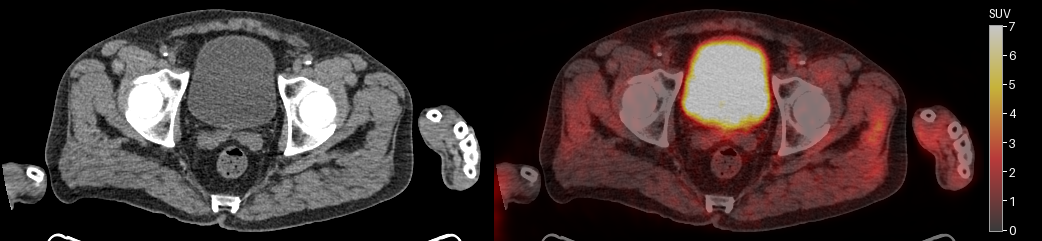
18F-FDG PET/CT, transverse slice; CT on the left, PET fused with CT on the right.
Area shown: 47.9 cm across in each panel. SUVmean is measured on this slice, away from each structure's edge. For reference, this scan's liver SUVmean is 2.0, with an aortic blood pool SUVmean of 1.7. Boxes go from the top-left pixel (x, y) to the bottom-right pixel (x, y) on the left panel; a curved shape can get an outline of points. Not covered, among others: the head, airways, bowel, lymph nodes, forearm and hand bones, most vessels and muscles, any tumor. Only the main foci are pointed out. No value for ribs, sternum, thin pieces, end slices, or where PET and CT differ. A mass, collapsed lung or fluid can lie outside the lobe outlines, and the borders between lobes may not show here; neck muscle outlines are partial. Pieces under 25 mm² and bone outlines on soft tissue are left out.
Pelvic level.
Outlined structures:
- Urinary bladder: (188, 36) to (275, 127); peak above SUV 7, the top of the scale
- Left external iliac or femoral artery: (303, 54) to (313, 63)
- Right external iliac or femoral artery: (160, 46) to (166, 56)
- Left external iliac or femoral vein: (292, 58) to (302, 71)
- Right external iliac or femoral vein: (167, 52) to (176, 63)
- Left gluteus maximus: (244, 161) to (390, 217); SUVmean 1.1
- Right gluteus maximus: (64, 146) to (202, 211); SUVmean 0.7
- Left gluteus medius: (337, 101) to (394, 165); SUVmean 1.9
- Right gluteus medius: (69, 83) to (111, 150); SUVmean 1.3
- Left gluteus minimus: outline (363, 92) (371, 95) (364, 120) (350, 136) (326, 150) (334, 135) (345, 127) (358, 95); SUVmean 1.3
- Right gluteus minimus: outline (104, 92) (134, 129) (136, 136) (121, 133) (100, 113) (98, 104); SUVmean 1.4
- Left iliopsoas: (308, 58) to (353, 83); SUVmean 1.3
- Right iliopsoas: (117, 46) to (159, 71); SUVmean 0.8
- Left ilium and acetabulum: (277, 75) to (334, 154); SUVmean 0.6
- Right ilium and acetabulum: (127, 69) to (188, 147); SUVmean 0.5
- Coccyx or lowest sacrum: (212, 195) to (240, 211)
- Left femur: (300, 92) to (337, 128); SUVmean 0.4
- Right femur: (127, 84) to (161, 117); SUVmean 0.6